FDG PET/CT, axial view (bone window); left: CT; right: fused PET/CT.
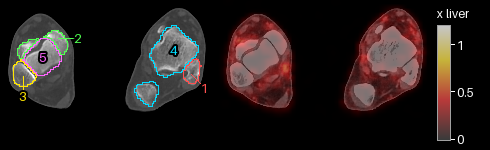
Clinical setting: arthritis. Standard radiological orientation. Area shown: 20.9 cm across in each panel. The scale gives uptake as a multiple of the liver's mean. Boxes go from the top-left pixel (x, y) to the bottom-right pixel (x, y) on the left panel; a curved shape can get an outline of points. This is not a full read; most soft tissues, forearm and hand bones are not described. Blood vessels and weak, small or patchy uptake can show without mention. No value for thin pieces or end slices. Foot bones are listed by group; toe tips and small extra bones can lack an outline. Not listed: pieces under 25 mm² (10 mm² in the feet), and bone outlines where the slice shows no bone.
The slice passes through the ankles or feet.
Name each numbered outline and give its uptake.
1: left fibula, mean uptake 0.1 times the liver's
2: right tibia, mean uptake 0.1 times the liver's
3: right fibula, mean uptake 0.1 times the liver's
4: left tarsal bones, mean uptake 0.1 times the liver's
5: right tarsal bones, mean uptake 0.1 times the liver's
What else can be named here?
Left tibia: (157, 25) to (165, 32)